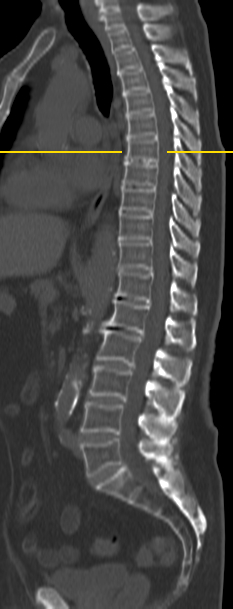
The yellow line on this side view shows where the following axial slice lies.
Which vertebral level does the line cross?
The slice is at T7.
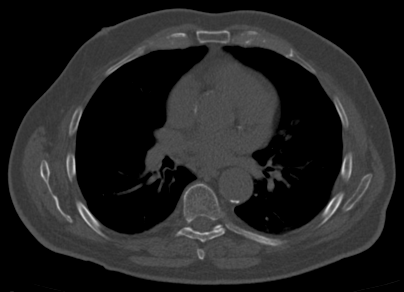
CT, axial slice, bone window.
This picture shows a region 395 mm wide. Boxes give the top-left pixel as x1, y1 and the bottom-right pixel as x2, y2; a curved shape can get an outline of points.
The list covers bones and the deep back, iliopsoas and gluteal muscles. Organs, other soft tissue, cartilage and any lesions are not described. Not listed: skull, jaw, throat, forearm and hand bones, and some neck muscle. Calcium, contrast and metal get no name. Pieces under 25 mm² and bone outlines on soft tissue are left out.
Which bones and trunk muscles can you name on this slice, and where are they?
Anatomy:
- Part of T6: x1=198 y1=248 x2=203 y2=258
- T7: x1=184 y1=184 x2=220 y2=223 and x1=175 y1=227 x2=223 y2=241
- Left rib 4: x1=286 y1=50 x2=315 y2=73
- Left rib 5: x1=335 y1=98 x2=348 y2=127
- Left rib 6: x1=341 y1=153 x2=351 y2=181
- Left rib 7: x1=318 y1=193 x2=342 y2=226
- Left rib 8: x1=225 y1=221 x2=277 y2=244
- Right rib 4: x1=106 y1=51 x2=138 y2=75
- Right rib 5: x1=69 y1=108 x2=81 y2=135
- Right rib 6: x1=67 y1=154 x2=75 y2=181
- Right rib 7: x1=78 y1=202 x2=106 y2=238
- Sternum: x1=196 y1=30 x2=230 y2=43
- Left scapula: outline 367,174 370,174 371,177 366,189 352,206 345,210 343,208 345,203
- Right scapula: outline 42,161 45,161 48,165 50,189 56,196 59,207 70,217 71,221 67,220 58,210 46,183 40,175
- Left paraspinal muscles: x1=207 y1=238 x2=254 y2=260
- Right paraspinal muscles: x1=152 y1=239 x2=195 y2=258